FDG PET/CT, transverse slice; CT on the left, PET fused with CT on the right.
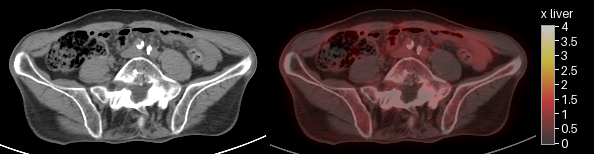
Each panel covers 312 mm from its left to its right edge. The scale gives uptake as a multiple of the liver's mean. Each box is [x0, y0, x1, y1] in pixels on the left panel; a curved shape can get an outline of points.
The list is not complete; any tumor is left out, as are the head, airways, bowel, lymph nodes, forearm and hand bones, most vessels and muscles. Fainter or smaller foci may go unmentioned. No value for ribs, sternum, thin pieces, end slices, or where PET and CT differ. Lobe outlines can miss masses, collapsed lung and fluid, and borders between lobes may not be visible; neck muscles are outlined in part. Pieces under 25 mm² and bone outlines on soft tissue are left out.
The slice passes through the pelvis.
On this slice:
Left common iliac artery: [146, 46, 157, 57]
Right common iliac artery: [134, 39, 143, 48]
Left common iliac vein: [136, 51, 143, 55]
Left deep back muscles: [145, 111, 167, 136]; mean uptake 0.3 times the liver's
Right deep back muscles: [105, 111, 135, 139]; mean uptake 0.3 times the liver's
Right gluteus maximus: [59, 119, 82, 132]
Left gluteus medius: outline 232,78 236,82 226,93 201,113 191,113 193,103 203,92; mean uptake 0.2 times the liver's
Right gluteus medius: outline 27,79 70,100 79,110 80,119 73,119 40,100 27,85; mean uptake 0.3 times the liver's
Left psoas: [159, 50, 189, 79]; mean uptake 0.2 times the liver's
Left iliacus: [194, 77, 210, 82]
Right iliopsoas: [80, 57, 111, 82] and [47, 76, 76, 85]; mean uptake 0.3 times the liver's
Left ilium: outline 245,59 250,61 245,72 212,85 193,98 183,127 174,133 171,128 172,116 187,87 216,78; mean uptake 0.5 times the liver's
Right ilium: outline 21,52 27,55 34,69 49,82 61,87 85,90 100,117 99,137 94,137 89,132 79,106 71,97 16,72 14,62; mean uptake 0.5 times the liver's
Sacrum: [90, 86, 121, 105] and [162, 85, 180, 99]
Vertebra: [115, 57, 175, 115]; mean uptake 0.5 times the liver's